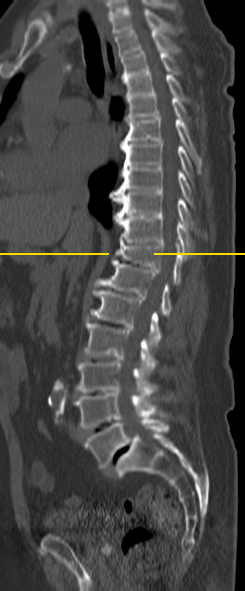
The yellow line on this side view shows where the following axial slice lies.
The line crosses the T11 vertebral body.
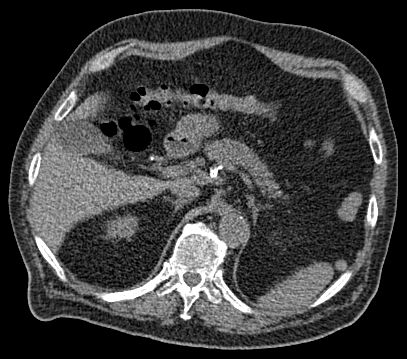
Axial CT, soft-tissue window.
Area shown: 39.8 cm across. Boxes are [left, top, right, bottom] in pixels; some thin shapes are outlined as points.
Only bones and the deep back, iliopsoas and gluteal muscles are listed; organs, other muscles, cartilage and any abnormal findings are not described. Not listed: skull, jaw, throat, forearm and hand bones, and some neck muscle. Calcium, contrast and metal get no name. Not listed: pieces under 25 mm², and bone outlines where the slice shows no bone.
Part of T10: [178, 289, 198, 319]. T11 vertebra at [158, 225, 226, 302]. Left 8th rib: [370, 129, 381, 162]. Left 9th rib: [369, 195, 377, 224]. The left 10th rib is at [313, 272, 351, 305]. Left 11th rib: outline 219,271 224,285 252,311 241,310 224,296 214,282 215,275. Right 8th rib at [55, 92, 74, 119]. The right 9th rib is at [30, 152, 40, 182]. The right 10th rib is at [36, 237, 63, 277]. Right 11th rib: outline 165,263 169,265 170,274 152,289 134,297 119,297 114,301 107,301 99,296 140,288 155,279. Left deep back muscles at [195, 298, 252, 330]. The right deep back muscles are at [125, 294, 180, 317].